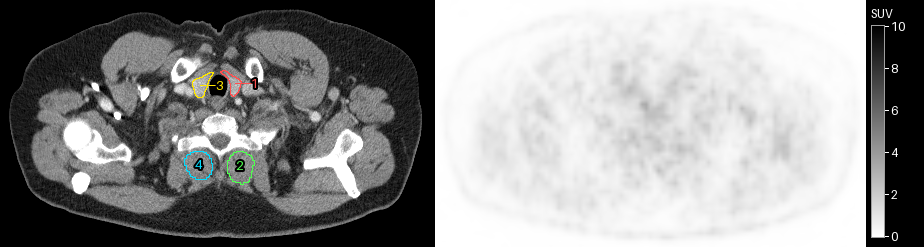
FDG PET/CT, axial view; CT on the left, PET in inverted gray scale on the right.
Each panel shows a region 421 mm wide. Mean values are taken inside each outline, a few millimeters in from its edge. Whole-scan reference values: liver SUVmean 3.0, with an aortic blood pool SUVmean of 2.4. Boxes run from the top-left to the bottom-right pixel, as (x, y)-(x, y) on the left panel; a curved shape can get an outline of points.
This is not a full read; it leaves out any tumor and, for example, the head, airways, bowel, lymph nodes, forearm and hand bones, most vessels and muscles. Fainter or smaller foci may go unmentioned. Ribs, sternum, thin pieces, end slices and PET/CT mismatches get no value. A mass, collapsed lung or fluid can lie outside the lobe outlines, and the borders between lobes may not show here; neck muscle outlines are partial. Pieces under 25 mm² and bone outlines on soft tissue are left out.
Lower neck and top of the chest.
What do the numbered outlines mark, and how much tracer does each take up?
1: left thyroid lobe
2: left deep back muscles, SUVmean about 1.3
3: right thyroid lobe, SUVmean about 2.0, below the liver
4: right deep back muscles, SUVmean about 1.3
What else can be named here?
Left clavicle: (245, 57)-(262, 81); SUVmean about 1.6
Right clavicle: (172, 57)-(200, 81); SUVmean about 1.7
Right humerus: (64, 121)-(91, 151); SUVmean about 0.7
Left scapula: outline (345, 130) (362, 141) (361, 148) (347, 160) (358, 191) (355, 197) (348, 194) (332, 169) (305, 167) (307, 160) (329, 154); SUVmean about 1.4
Right scapula: (74, 129)-(130, 165) and (72, 171)-(90, 193); SUVmean about 1.1
Vertebrae (parts of two levels): (203, 114)-(235, 133) and outline (233, 128) (236, 134) (252, 137) (260, 143) (259, 150) (235, 145) (220, 156) (216, 153) (215, 151) (222, 151) (230, 144) (232, 137) (227, 132) and (178, 135)-(212, 150); SUVmean about 1.8
Right rib: (172, 136)-(178, 142)
Left rib: (249, 129)-(276, 144)